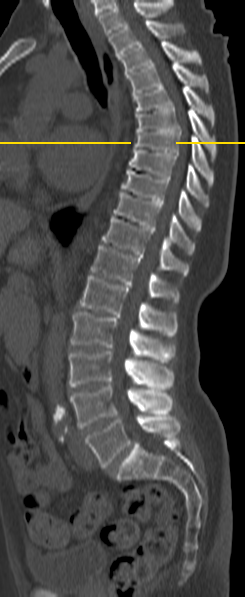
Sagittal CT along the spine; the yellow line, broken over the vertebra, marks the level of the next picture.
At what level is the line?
Level: T7.
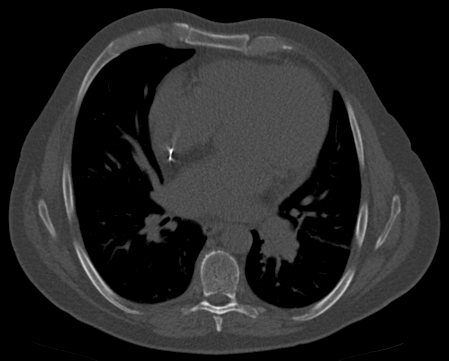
Axial CT, bone window.
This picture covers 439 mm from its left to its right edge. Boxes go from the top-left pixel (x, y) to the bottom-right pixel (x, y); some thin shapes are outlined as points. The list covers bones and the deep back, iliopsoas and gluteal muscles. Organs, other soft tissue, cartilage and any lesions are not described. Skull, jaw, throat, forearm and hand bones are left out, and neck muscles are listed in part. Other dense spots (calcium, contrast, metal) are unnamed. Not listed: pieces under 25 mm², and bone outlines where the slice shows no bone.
On this slice:
- Part of T6: (214, 315) to (222, 331)
- T7 vertebra: (181, 250) to (257, 317)
- Left 5th rib: outline (348, 104) (350, 104) (359, 130) (363, 166) (360, 165) (358, 159) (354, 133) (349, 119)
- Left 6th rib: (355, 206) to (367, 246)
- Left 7th rib: outline (349, 270) (353, 276) (347, 288) (327, 309) (311, 319) (292, 319) (308, 313) (327, 297)
- Right 5th rib: outline (110, 43) (113, 43) (109, 49) (117, 55) (100, 67) (86, 87) (79, 105) (75, 106) (84, 76)
- Right 6th rib: (63, 166) to (73, 220)
- Right 7th rib: outline (77, 246) (120, 302) (140, 314) (124, 311) (101, 294) (84, 269) and (191, 286) to (198, 294)
- Sternum: (186, 28) to (248, 51)
- Left scapula: outline (394, 196) (397, 196) (399, 200) (399, 212) (385, 239) (376, 247) (377, 241) (390, 218)
- Right scapula: (39, 201) to (55, 236)
- Left deep back muscles: (224, 313) to (268, 332)
- Right deep back muscles: (161, 312) to (213, 332)